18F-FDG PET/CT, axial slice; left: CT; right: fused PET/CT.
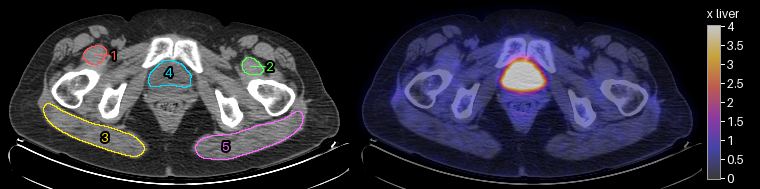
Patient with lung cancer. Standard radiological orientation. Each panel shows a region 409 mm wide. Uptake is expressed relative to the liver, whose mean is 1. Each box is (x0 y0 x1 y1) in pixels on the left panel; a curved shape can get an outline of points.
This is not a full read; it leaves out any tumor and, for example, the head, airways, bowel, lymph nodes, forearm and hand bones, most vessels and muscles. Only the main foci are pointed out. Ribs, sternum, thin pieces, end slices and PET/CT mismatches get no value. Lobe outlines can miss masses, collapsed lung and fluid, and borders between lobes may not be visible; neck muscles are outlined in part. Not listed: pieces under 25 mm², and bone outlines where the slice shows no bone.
Pelvis.
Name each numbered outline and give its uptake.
1: right iliopsoas, mean uptake 0.6 times the liver's
2: left iliopsoas, mean uptake 0.4 times the liver's
3: right gluteus maximus, mean uptake 0.4 times the liver's
4: urinary bladder, peak above 4 times the liver's mean, the top of the scale
5: left gluteus maximus, mean uptake 0.4 times the liver's
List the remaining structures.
Right femoral artery: (112 40 116 44)
Left pubic bone: (174 41 201 72)
Left ischium: (216 91 242 127); mean uptake 0.7 times the liver's
Right ischium: (98 84 125 118); mean uptake 0.7 times the liver's
Right pubic bone: (143 38 171 67); mean uptake 0.9 times the liver's
Left femur: (247 78 294 115); mean uptake 0.4 times the liver's
Right femur: (52 68 99 108); mean uptake 0.4 times the liver's